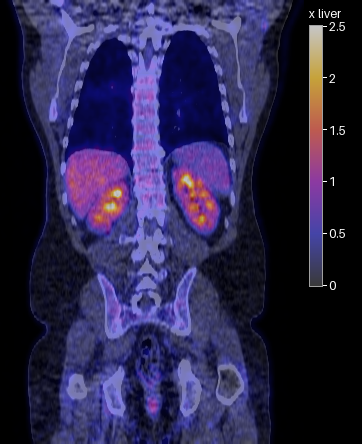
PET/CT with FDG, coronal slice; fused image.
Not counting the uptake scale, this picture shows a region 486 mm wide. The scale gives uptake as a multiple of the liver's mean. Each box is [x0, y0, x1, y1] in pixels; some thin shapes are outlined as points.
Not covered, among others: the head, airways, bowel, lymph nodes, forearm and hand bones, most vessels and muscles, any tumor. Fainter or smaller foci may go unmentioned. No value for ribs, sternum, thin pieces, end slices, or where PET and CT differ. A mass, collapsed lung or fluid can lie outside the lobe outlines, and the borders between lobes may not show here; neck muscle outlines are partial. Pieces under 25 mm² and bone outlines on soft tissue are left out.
The plane lies in the back part of the trunk.
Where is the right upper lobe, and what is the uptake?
At [84, 38, 130, 80]; mean uptake 0.3 times the liver's.
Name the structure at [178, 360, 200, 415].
Left hip bone, mean uptake 0.4 times the liver's.
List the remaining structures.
Right lower lobe: [66, 69, 132, 168]; mean uptake 0.4 times the liver's
Left femur: [216, 366, 243, 405]; mean uptake 0.2 times the liver's
Left ribs: [173, 25, 207, 37] and [163, 41, 169, 49] and [208, 47, 217, 55] and [158, 53, 162, 65] and [215, 66, 221, 74] and [157, 69, 160, 77] and [219, 84, 225, 96] and [222, 100, 228, 112] and [226, 119, 230, 127] and [229, 134, 233, 146] and [230, 159, 234, 171] and [231, 191, 234, 205] and [225, 219, 228, 227]
Right gluteus maximus: [66, 319, 93, 368] and [77, 416, 86, 440]; mean uptake 0.3 times the liver's
Vertebrae (parts of 17 levels): [149, 6, 153, 12] and [147, 19, 154, 27] and [140, 25, 170, 40] and [132, 38, 145, 49] and [152, 38, 160, 49] and [137, 53, 145, 71] and [148, 56, 157, 71] and [135, 72, 156, 87] and [134, 91, 156, 102] and [133, 103, 156, 121] and [133, 122, 157, 137] and [132, 138, 159, 152] and [133, 153, 162, 171] and [133, 172, 164, 190] and [136, 191, 166, 212] and [138, 213, 144, 224] and [150, 213, 164, 224] and [119, 228, 171, 262] and [131, 250, 135, 262] and [160, 250, 163, 262] and outline 146,260 148,260 148,265 151,266 154,272 156,272 156,277 154,274 152,274 151,271 141,271 139,274 140,269 142,268 and [137, 278, 155, 290]; mean uptake 0.7 times the liver's
Right ilium: [97, 275, 120, 337]; mean uptake 0.6 times the liver's
Right hip bone: [103, 366, 124, 415]; mean uptake 0.4 times the liver's
Left psoas: [168, 206, 182, 234]; mean uptake 0.3 times the liver's
Right gluteus medius: [81, 278, 103, 327]; mean uptake 0.2 times the liver's
Left gluteus medius: [190, 275, 238, 362]; mean uptake 0.2 times the liver's
Right femur: [67, 375, 86, 399]
Liver: [64, 150, 129, 221]; here 1.0 times the whole liver's mean
Spleen: [171, 141, 230, 199]; mean uptake 0.7 times the liver's
Left deep back muscles: [155, 0, 173, 27] and [160, 256, 185, 271]; mean uptake 0.3 times the liver's
Left lower lobe: [160, 53, 227, 155]; mean uptake 0.3 times the liver's
Left upper lobe: [166, 31, 217, 80]; mean uptake 0.3 times the liver's
Left ilium: [174, 269, 195, 334]; mean uptake 0.5 times the liver's
Left gluteus maximus: [222, 331, 238, 352] and [226, 425, 229, 434]
Sacrum: [119, 291, 176, 334]; mean uptake 0.5 times the liver's
Right ribs: [105, 25, 116, 30] and [119, 34, 129, 43] and [87, 41, 98, 52] and [129, 53, 137, 62] and [81, 63, 88, 71] and [132, 69, 136, 77] and [75, 81, 81, 90] and [71, 100, 77, 108] and [67, 119, 72, 127] and [63, 138, 67, 146] and [61, 163, 64, 174] and [63, 194, 66, 202] and [72, 216, 75, 224]
Right scapula: outline 51,0 64,0 64,12 68,13 78,28 87,28 88,25 92,25 92,30 87,30 86,33 79,33 78,37 73,37 66,50 65,62 58,78 58,93 55,100 56,118 54,121 51,121 50,118 51,103 56,93 58,75 69,38 64,27 62,9; mean uptake 0.4 times the liver's
Right kidney: [86, 184, 127, 234]; mean uptake 1.4 times the liver's
Right deep back muscles: [108, 253, 136, 290] and [127, 0, 146, 30]; mean uptake 0.3 times the liver's
Left kidney: [171, 169, 219, 234]; mean uptake 1.3 times the liver's
Left scapula: outline 234,16 239,16 240,19 240,27 236,34 236,49 239,63 239,80 244,91 246,121 240,121 243,94 240,93 239,84 237,83 237,56 233,38 227,30 223,30 222,27 214,27 213,24 213,22 228,22; mean uptake 0.3 times the liver's
Right psoas: [121, 200, 133, 230]
Increased uptake in or close to the left kidney lies at [182, 175, 192, 187] and [200, 216, 202, 221]; brightest of these: peak above 2.5 times the liver's mean, the top of the scale. On PET there is increased uptake at [105, 203, 115, 208] and [112, 191, 121, 196], in or next to the right kidney (brightest of these: peak above 2.5 times the liver's mean, the top of the scale).